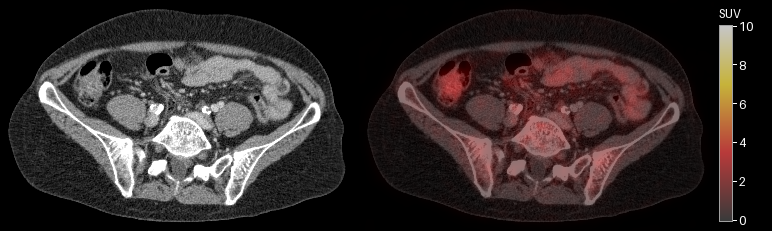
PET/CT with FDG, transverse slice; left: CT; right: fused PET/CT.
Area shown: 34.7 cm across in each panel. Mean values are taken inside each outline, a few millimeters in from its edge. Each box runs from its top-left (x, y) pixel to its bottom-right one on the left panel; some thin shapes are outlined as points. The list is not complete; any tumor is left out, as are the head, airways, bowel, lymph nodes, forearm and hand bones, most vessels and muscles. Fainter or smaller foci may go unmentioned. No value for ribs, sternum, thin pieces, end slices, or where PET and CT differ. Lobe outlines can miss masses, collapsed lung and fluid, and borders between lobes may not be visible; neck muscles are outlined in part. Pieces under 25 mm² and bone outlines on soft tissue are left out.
Pelvis.
Left iliac artery at (203, 102) to (223, 113). Right iliac artery: (149, 104) to (162, 113). The left iliac vein is at (189, 111) to (212, 129). The right iliac vein is at (144, 113) to (157, 127). Left paraspinal muscles (181, 184) to (220, 204): mean SUV 0.6. The right paraspinal muscles are at (136, 176) to (171, 200), mean SUV 0.6. The left gluteus medius is at outline (309, 125) (311, 132) (302, 144) (250, 181) (253, 170) (267, 151), mean SUV 0.6. Right gluteus medius, outline (47, 107) (68, 117) (94, 137) (105, 150) (111, 172) (107, 173) (85, 147) (50, 120), mean SUV 0.7. Left psoas muscle, (215, 104) to (249, 132), mean SUV 0.7. The left iliacus muscle is at outline (300, 113) (299, 118) (288, 129) (273, 136) (271, 140) (252, 146) (240, 146) (241, 142) (250, 136) (271, 131). Right psoas muscle (109, 96) to (145, 126): mean SUV 0.8. Right iliacus muscle: outline (66, 101) (71, 102) (87, 116) (112, 125) (120, 133) (110, 133) (90, 126) (69, 109). The left iliac bone is at outline (312, 102) (319, 105) (319, 120) (284, 136) (264, 150) (252, 167) (242, 193) (234, 203) (226, 204) (226, 187) (236, 151) (259, 147) (282, 136) (300, 120), mean SUV 1.4. Right iliac bone outline (46, 81) (51, 82) (60, 100) (81, 121) (101, 133) (128, 139) (134, 181) (129, 197) (124, 197) (115, 183) (112, 164) (98, 137) (62, 110) (41, 101) (39, 87): mean SUV 1.3. Sacrum at (183, 154) to (232, 181) and (149, 161) to (165, 172) and (130, 145) to (145, 164) and (166, 174) to (179, 189). Vertebra (153, 117) to (209, 155): mean SUV 1.7.